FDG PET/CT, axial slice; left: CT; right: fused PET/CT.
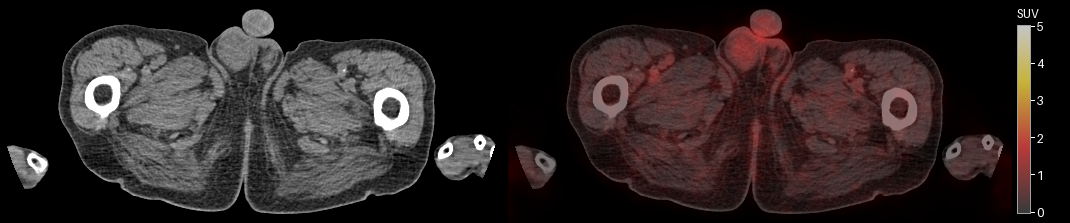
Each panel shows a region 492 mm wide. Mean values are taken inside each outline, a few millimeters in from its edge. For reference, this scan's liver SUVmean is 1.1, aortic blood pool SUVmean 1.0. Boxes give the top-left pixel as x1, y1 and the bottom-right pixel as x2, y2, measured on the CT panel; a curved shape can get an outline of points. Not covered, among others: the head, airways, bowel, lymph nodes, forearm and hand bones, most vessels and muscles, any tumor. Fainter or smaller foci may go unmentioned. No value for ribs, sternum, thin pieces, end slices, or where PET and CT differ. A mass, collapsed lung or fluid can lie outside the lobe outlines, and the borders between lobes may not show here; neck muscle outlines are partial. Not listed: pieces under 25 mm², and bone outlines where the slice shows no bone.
Upper thighs.
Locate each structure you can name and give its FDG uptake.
Anatomy and uptake:
Left gluteus maximus: x1=293 y1=147 x2=383 y2=191; SUVmean 0.3
Right gluteus maximus: x1=112 y1=135 x2=197 y2=186; SUVmean 0.4
Left femur: x1=373 y1=88 x2=408 y2=131; SUVmean 0.5
Right femur: x1=85 y1=75 x2=120 y2=117; SUVmean 0.4